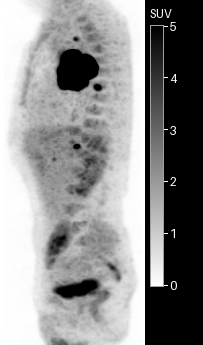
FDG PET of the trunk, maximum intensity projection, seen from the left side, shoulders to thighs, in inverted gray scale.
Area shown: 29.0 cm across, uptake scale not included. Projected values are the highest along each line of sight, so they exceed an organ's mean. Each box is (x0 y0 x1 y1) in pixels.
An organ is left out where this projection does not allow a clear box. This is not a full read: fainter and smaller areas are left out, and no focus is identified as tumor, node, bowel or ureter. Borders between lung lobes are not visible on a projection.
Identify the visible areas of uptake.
Organs that stand out:
- Bladder: (50 277 101 305); peak above the display maximum of SUV 5
- Kidney region: (69 146 103 200); SUV up to 4.5 here
An area of increased uptake lies at the level of the chest, covering (54 47 99 92); peak above the display maximum of SUV 5. A focus of increased uptake lies at the level of the abdomen, at (73 143 81 148); peak above the display maximum of SUV 5. There is a focus of increased uptake at the level of the chest (peak above the display maximum of SUV 5), at (72 35 80 42).
Further increased uptake at (52 235 66 248) (peak above the display maximum of SUV 5) lies outside the named organs, though on this projection it may overlap them.